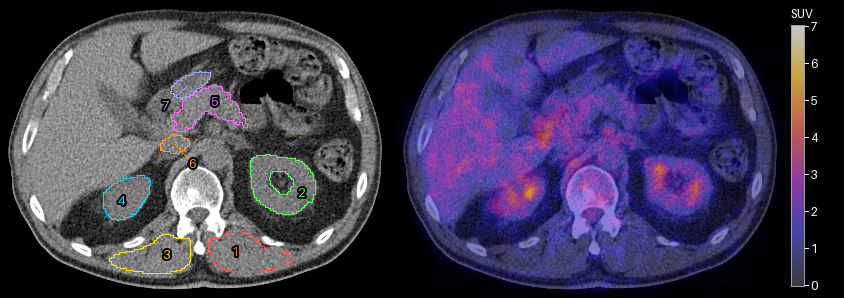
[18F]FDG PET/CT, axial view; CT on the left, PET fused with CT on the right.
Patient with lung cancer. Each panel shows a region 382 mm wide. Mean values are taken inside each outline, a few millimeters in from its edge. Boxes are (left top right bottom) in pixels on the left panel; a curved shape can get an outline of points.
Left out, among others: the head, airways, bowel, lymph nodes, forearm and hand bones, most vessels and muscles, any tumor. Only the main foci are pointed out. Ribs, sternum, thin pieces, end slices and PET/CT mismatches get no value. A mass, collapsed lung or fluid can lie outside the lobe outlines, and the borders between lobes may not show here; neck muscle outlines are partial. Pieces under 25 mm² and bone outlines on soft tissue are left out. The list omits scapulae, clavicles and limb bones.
Abdomen.
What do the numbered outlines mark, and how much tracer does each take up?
1: left deep back muscles, SUVmean 0.8
2: left kidney, SUVmean 2.6
3: right deep back muscles, SUVmean 0.8
4: right kidney, SUVmean 3.1
5: pancreas, SUVmean 1.8
6: inferior vena cava, SUVmean 2.1
7: stomach, SUVmean 1.2
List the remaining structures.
Left adrenal gland: (230 132 250 148)
Right adrenal gland: (156 154 173 162)
Gallbladder: (99 85 136 125); SUVmean 1.4
Liver: (31 34 158 222) and (140 31 219 73); SUVmean 2.0
Aorta: (202 143 227 168); SUVmean 1.9
Portal and splenic vein: (226 121 236 128) and (166 121 175 127)
Vertebrae (parts of two levels): (171 166 227 237) and (185 226 192 233) and (194 242 204 253); SUVmean 2.3
Right ribs: (23 123 36 151) and (31 195 42 219) and (123 237 143 247) and (71 243 90 254)
Left ribs: (356 172 366 196) and (317 229 332 242) and (263 237 282 245)
On PET there is increased uptake at (260 165 268 173) and (298 183 302 191), in or next to the left kidney (brightest of these: peak SUV 5.0 in this picture). On PET there is increased uptake at (129 186 140 198), in or next to the right kidney (peak SUV 5.5 in this picture).